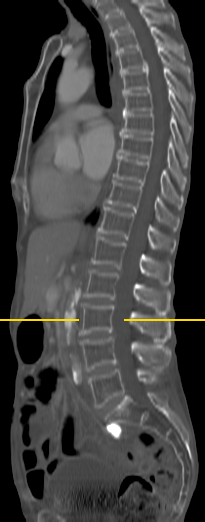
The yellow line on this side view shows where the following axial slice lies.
The line crosses the L3 vertebral body.
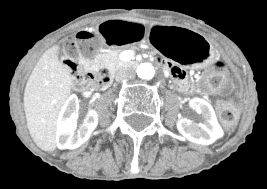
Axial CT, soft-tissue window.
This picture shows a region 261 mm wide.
Body composition at L3:
Visceral fat: 3 cm²
Subcutaneous fat: 12 cm², mean density -33 HU
Skeletal muscle: 78 cm², mean density 33 HU